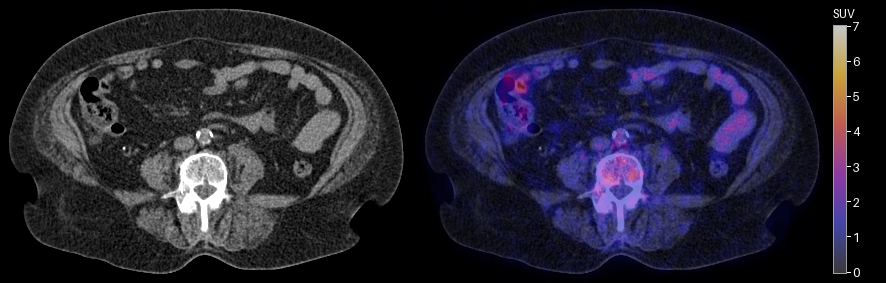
[18F]FDG PET/CT, transverse slice; CT on the left, PET fused with CT on the right.
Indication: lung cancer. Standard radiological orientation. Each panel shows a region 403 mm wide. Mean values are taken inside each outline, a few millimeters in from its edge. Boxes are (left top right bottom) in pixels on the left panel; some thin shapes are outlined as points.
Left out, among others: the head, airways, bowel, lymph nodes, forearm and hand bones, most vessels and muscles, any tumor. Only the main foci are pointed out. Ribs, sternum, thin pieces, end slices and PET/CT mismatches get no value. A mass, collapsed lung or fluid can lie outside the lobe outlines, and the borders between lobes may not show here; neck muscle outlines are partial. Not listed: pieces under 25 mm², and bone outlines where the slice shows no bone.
The slice passes through the abdomen.
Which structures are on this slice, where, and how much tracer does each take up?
Anatomy and uptake:
- Aorta: (197 128 212 143)
- Inferior vena cava: (173 136 192 149)
- Left deep back muscles: (212 202 271 249); SUVmean about 0.8
- Right deep back muscles: (138 205 199 247); SUVmean about 0.8
- Left psoas: (230 145 262 190); SUVmean about 0.8
- Right psoas: (143 153 171 187); SUVmean about 1.2
- Vertebrae (parts of two levels): (162 153 229 231) and (184 201 195 212) and (211 202 218 208); SUVmean about 2.5